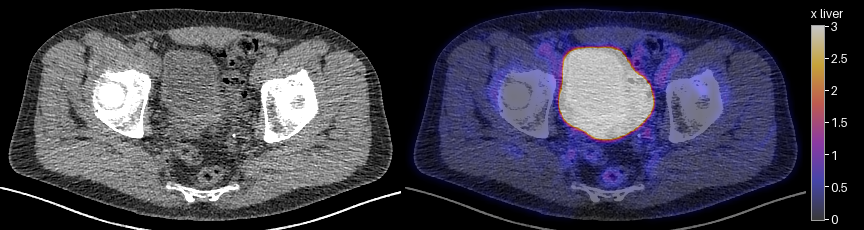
FDG PET/CT, axial view; CT on the left, PET fused with CT on the right.
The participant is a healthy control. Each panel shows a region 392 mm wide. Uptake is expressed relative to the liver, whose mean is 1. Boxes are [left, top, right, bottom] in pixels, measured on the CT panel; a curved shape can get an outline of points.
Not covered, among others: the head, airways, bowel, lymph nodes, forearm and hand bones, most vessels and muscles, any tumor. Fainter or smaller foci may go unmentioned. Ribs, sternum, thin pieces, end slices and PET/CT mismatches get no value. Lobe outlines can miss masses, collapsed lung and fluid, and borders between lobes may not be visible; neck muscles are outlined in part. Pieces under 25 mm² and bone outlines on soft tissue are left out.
The slice passes through the pelvis.
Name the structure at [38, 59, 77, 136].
Right gluteus medius, about 0.3 x liver.
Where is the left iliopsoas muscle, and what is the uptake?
At [267, 42, 319, 75]; about 0.3 x liver.
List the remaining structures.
Bladder: [161, 51, 218, 113]; peak above the display maximum of 3 x liver
Right femur: [93, 84, 123, 106]
Left gluteus maximus: [238, 137, 366, 203]; about 0.2 x liver
Left gluteus minimus: outline 329,68 334,70 332,83 337,93 334,113 317,135 298,140 320,110 329,86; about 0.3 x liver
Right gluteus minimus: outline 75,68 78,68 78,84 83,98 106,130 87,123 73,107 67,85; about 0.3 x liver
Right external iliac or femoral vein: [144, 51, 157, 75]
Right gluteus maximus: [38, 127, 171, 201]; about 0.2 x liver
Left external iliac or femoral artery: [266, 48, 277, 61]
Left iliac bone and acetabulum: [261, 70, 317, 143]; about 0.2 x liver
Left external iliac or femoral vein: [250, 57, 269, 87]; about 0.8 x liver
Sacrum: [166, 184, 239, 201]
Right iliac bone and acetabulum: [93, 70, 149, 138]; about 0.2 x liver
Right iliopsoas muscle: [92, 37, 143, 69]; about 0.3 x liver
Right external iliac or femoral artery: [135, 42, 146, 53]
Left gluteus medius: [318, 67, 366, 147]; about 0.3 x liver
Increased uptake in or close to the bladder lies at [154, 47, 248, 139]; peak above the display maximum of 3 x liver. The bladder's area of uptake on PET is larger than its outline on the CT.